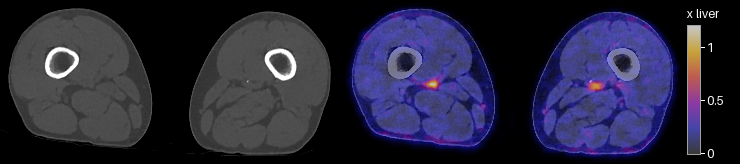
FDG PET/CT, transverse slice (bone window); left: CT; right: fused PET/CT.
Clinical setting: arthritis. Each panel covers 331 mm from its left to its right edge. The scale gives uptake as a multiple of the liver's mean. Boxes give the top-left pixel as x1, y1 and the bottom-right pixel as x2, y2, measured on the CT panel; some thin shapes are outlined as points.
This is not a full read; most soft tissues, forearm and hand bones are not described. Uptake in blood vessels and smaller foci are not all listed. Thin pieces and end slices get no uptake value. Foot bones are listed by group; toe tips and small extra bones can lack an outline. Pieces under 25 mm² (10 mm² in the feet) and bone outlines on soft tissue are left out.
Thighs.
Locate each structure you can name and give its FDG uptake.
The left femur is at x1=265 y1=46 x2=298 y2=80, mean uptake 0.1 times the liver's. The right femur is at x1=44 y1=45 x2=78 y2=79, mean uptake 0.1 times the liver's.